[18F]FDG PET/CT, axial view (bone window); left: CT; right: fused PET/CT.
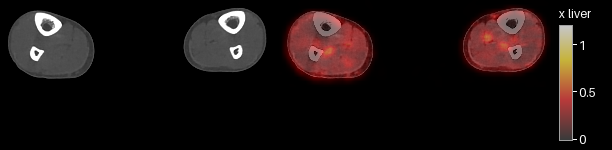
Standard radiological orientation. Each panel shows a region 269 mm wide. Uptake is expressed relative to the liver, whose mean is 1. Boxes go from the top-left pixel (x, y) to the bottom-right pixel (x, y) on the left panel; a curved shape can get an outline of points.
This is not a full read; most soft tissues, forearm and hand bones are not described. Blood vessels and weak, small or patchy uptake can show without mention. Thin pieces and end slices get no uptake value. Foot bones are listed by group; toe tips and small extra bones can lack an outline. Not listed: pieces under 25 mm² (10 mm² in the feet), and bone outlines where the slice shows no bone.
The slice passes through the lower legs.
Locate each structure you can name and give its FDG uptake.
Anatomy and uptake:
Left fibula: (230, 44) to (243, 59)
Right fibula: (29, 46) to (43, 60)
Left tibia: (218, 9) to (246, 33); mean uptake 0.1 times the liver's
Right tibia: (34, 11) to (62, 36); mean uptake 0.1 times the liver's